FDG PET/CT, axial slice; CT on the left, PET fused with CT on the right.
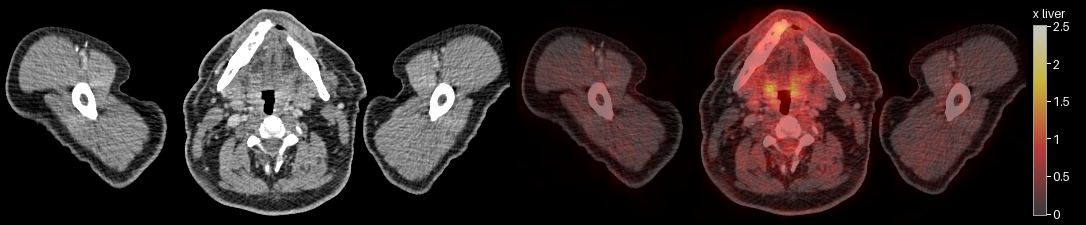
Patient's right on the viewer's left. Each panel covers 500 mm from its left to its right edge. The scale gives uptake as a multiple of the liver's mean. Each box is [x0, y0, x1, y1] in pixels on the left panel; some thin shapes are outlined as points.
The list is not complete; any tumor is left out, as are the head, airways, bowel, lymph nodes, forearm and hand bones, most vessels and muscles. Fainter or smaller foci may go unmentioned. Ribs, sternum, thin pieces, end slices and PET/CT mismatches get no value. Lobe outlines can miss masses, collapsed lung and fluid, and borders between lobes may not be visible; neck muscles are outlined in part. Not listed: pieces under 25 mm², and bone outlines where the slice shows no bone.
Level of the upper cervical spine.
Structures:
- Left humerus: [429, 82, 454, 120]; about 0.3 x liver
- Right humerus: [72, 81, 96, 119]; about 0.3 x liver
- Cervical vertebrae (parts of two levels): [264, 116, 280, 129] and [255, 124, 267, 137] and [278, 127, 287, 135] and [284, 135, 297, 142] and [248, 136, 259, 145] and [280, 139, 294, 154] and [275, 161, 282, 171]
A focus of increased uptake lies at the level of the upper neck, right of the midline, in front of the spine, at [250, 84, 257, 92]; up to 1.6 x liver.